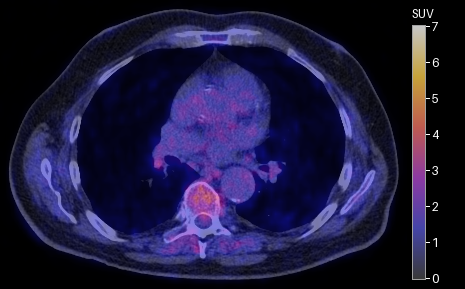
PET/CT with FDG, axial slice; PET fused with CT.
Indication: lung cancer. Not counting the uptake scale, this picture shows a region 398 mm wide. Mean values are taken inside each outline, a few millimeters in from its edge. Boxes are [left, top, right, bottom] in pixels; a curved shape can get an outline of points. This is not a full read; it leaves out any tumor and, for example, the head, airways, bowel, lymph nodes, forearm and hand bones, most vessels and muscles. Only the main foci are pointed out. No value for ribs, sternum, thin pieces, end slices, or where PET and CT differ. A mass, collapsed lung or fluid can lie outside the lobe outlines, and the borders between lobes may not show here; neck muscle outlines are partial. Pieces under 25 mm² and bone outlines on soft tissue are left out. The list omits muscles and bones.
Chest.
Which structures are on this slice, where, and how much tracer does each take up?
On this slice:
- Lower lobe of the left lung: [237, 142, 344, 232]; mean SUV 0.7
- Lower lobe of the right lung: [78, 148, 197, 232]; mean SUV 0.5
- Middle lobe of the right lung: [154, 92, 173, 130] and [183, 62, 199, 78]
- Upper lobe of the left lung: [220, 46, 344, 161]; mean SUV 0.5
- Upper lobe of the right lung: [78, 48, 211, 153]; mean SUV 0.4
- Left atrium: [205, 131, 244, 158]; mean SUV 1.6
- Right atrium: [171, 79, 196, 118]; mean SUV 1.4
- Aorta: [221, 166, 254, 202] and [195, 92, 227, 122]; mean SUV 1.8
- Pulmonary trunk: [215, 65, 259, 107]; mean SUV 1.4
- Pulmonary artery: [160, 136, 197, 156]; mean SUV 1.8